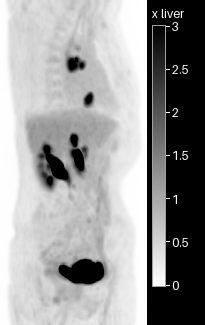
FDG PET of the trunk, maximum intensity projection, right anterior oblique view, rotated 60°, shoulders to thighs, in inverted gray scale.
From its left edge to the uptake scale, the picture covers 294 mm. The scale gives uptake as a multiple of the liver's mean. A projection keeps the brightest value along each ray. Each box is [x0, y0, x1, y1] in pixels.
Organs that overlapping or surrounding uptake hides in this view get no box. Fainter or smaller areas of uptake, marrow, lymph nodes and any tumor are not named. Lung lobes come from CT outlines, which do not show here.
Liver, [24, 109, 121, 165], around 1.1 on the scale as projected. Left kidney, [63, 129, 92, 180], peak above the display maximum of 3 x liver. Right kidney [30, 137, 67, 198]: peak above the display maximum of 3 x liver. Bladder [55, 259, 107, 285]: peak above the display maximum of 3 x liver.
A focus of increased uptake lies in the left lung field, in or next to the lower lobe of the left lung, at [82, 92, 95, 108]; peak above the display maximum of 3 x liver. Focal uptake in the chest, left of the midline, at [65, 54, 86, 73]: peak above the display maximum of 3 x liver.